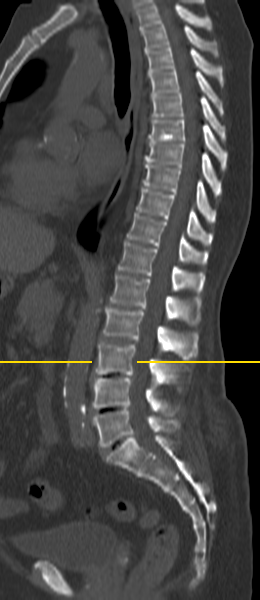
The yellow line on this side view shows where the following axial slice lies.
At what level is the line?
The slice is at L3.
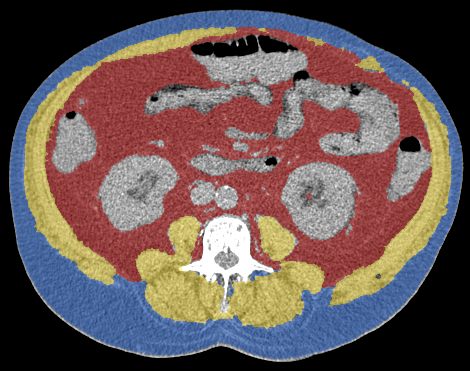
CT, axial slice, soft-tissue window, with three tissues tinted.
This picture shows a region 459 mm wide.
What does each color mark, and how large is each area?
Red: visceral fat, 402 cm²
Yellow: skeletal muscle, 228 cm²
Blue: subcutaneous fat, 276 cm²